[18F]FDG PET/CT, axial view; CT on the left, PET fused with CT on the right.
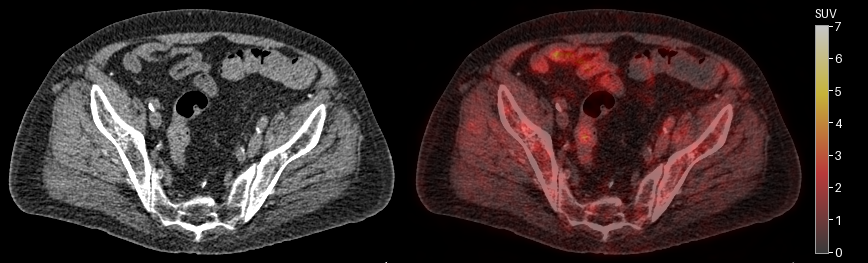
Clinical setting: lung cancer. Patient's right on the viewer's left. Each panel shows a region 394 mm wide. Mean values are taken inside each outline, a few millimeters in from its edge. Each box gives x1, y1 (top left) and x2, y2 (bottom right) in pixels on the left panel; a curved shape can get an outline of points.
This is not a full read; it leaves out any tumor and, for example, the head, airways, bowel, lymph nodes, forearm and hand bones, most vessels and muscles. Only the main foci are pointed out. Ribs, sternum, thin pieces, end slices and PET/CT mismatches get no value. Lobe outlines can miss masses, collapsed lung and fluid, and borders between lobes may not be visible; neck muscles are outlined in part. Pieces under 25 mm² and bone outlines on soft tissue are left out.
Pelvis.
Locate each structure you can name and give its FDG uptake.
[{"structure": "left external iliac artery", "location": "x1=256 y1=115 x2=267 y2=130"}, {"structure": "right external iliac artery", "location": "x1=148 y1=98 x2=158 y2=110"}, {"structure": "left external iliac vein", "location": "x1=248 y1=131 x2=261 y2=153"}, {"structure": "right external iliac vein", "location": "x1=150 y1=111 x2=161 y2=127"}, {"structure": "left gluteus maximus", "location": "outline 333,181 341,183 343,191 326,204 282,220 266,230 251,231 256,221 288,198", "uptake": "SUVmean about 0.6"}, {"structure": "right gluteus maximus", "location": "outline 50,160 60,168 109,186 138,205 149,218 147,227 131,227 116,217 54,194 43,174", "uptake": "SUVmean about 0.7"}, {"structure": "left gluteus medius", "location": "outline 348,124 352,124 356,132 352,167 336,176 279,193 280,185 296,169 335,149 341,140 342,129", "uptake": "SUVmean about 0.8"}, {"structure": "right gluteus medius", "location": "x1=51 y1=97 x2=122 y2=179", "uptake": "SUVmean about 1.1"}, {"structure": "left gluteus minimus", "location": "outline 333,111 343,112 349,122 338,132 329,150 301,165 290,167 294,158 319,142 328,115", "uptake": "SUVmean about 1.0"}, {"structure": "right gluteus minimus", "location": "outline 74,88 86,92 90,117 112,143 115,154 105,153 83,130 71,94", "uptake": "SUVmean about 1.1"}, {"structure": "left iliopsoas", "location": "outline 317,92 326,95 324,102 317,105 283,143 268,148 265,135 271,118 289,111", "uptake": "SUVmean about 1.2"}, {"structure": "right iliopsoas", "location": "outline 90,69 107,75 141,103 144,109 141,127 133,127 123,119 107,95 88,77", "uptake": "SUVmean about 1.0"}, {"structure": "left ilium", "location": "outline 321,104 324,104 324,119 315,145 284,166 258,210 245,219 251,185 256,177 254,169 265,154 289,140", "uptake": "SUVmean about 1.5"}, {"structure": "right ilium", "location": "outline 94,84 106,95 113,110 143,135 150,166 150,194 146,205 140,199 116,146 94,122 91,110", "uptake": "SUVmean about 1.6"}, {"structure": "sacrum", "location": "x1=151 y1=169 x2=253 y2=239", "uptake": "SUVmean about 1.1"}]